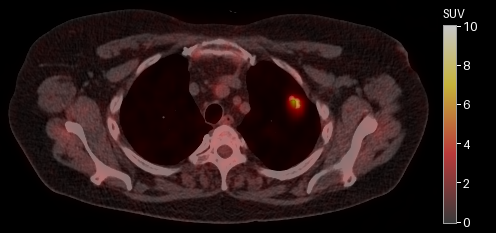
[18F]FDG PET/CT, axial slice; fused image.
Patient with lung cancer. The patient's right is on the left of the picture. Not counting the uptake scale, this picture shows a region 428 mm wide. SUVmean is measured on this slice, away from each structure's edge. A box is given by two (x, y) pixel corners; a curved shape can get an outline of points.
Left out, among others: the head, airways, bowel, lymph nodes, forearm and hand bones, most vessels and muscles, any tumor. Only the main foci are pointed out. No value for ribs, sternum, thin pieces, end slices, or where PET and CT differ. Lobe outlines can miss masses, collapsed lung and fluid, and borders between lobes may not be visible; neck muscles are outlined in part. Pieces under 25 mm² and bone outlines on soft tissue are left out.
Chest.
Structures:
Left lower lobe: (256, 153)-(300, 169)
Left upper lobe: (238, 63)-(319, 158); SUVmean 0.5
Right upper lobe: (121, 56)-(209, 162); SUVmean 0.5
Left deep back muscles: (230, 167)-(260, 190); SUVmean 1.0
Right deep back muscles: (183, 165)-(218, 189); SUVmean 0.9
Left scapula: outline (367, 116) (376, 122) (376, 127) (361, 141) (351, 168) (353, 182) (344, 185) (339, 173) (330, 170) (308, 191) (313, 177) (324, 167) (343, 158) (357, 127); SUVmean 1.1
Right scapula: outline (67, 122) (81, 126) (91, 152) (109, 168) (126, 175) (129, 188) (113, 177) (99, 183) (92, 180) (96, 166) (80, 138) (67, 130); SUVmean 1.2
Sternum: (195, 38)-(246, 57)
Vertebrae (parts of two levels): (213, 125)-(229, 135) and outline (224, 130) (237, 134) (238, 150) (246, 157) (245, 162) (238, 162) (226, 171) (225, 189) (221, 171) (214, 162) (193, 164) (199, 154) (209, 150) (213, 136); SUVmean 1.7
Right ribs: (136, 56)-(160, 75) and (110, 97)-(121, 112) and (109, 119)-(118, 139) and (191, 135)-(209, 161) and outline (124, 148) (142, 160) (156, 167) (172, 170) (172, 172) (153, 173) (142, 169) (127, 155)
Left ribs: (273, 59)-(302, 85) and (316, 103)-(328, 119) and (323, 123)-(331, 142) and outline (316, 151) (320, 152) (311, 166) (291, 178) (280, 179) (259, 172) (259, 169) (289, 170) (297, 167)
Focal uptake in the left lung field, in or next to the left upper lobe, at (287, 95)-(303, 114): peak SUV 7.3 in this picture.